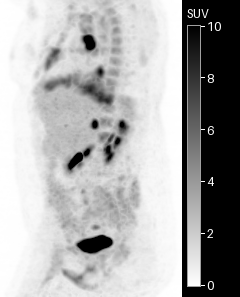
MIP of an FDG PET scan, seen from 60° left of the front (left anterior oblique), shoulders to thighs, in inverted gray scale.
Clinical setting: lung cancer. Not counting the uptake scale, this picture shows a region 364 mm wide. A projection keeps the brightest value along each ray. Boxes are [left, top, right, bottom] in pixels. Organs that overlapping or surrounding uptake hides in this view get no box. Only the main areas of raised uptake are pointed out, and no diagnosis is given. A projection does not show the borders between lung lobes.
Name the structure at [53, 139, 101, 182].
Right kidney, peak over SUV 10, where the scale ends.
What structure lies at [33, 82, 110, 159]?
Liver, projected value about SUV 2.5.
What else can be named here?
Spleen: [106, 92, 140, 123]; projected value about SUV 2.5
Left kidney: [99, 115, 138, 168]; peak over SUV 10, where the scale ends
Urinary bladder: [66, 230, 115, 257]; peak over SUV 10, where the scale ends
Increased uptake in the chest, right of the midline covers [75, 13, 101, 57] (peak over SUV 10, where the scale ends). A focus of increased uptake lies over the right adrenal gland, at [88, 118, 99, 130]; peak over SUV 10, where the scale ends. Increased uptake in the chest covers [42, 64, 115, 107] (peak over SUV 10, where the scale ends). Focal uptake in the chest, right of the midline, at [43, 46, 63, 71]: peak SUV 7.2 in this picture. Focal uptake in the region below the hip bones, left of the midline, at [62, 269, 83, 284]: peak SUV 5.6 in this picture. Focal uptake in the chest, near the midline, at [97, 16, 108, 32]: peak SUV 3.8 in this picture.
Further areas of uptake project over the abdomen or pelvis at [86, 266, 94, 272] and [91, 224, 100, 230]; highest among them: peak SUV 5.8 in this picture.